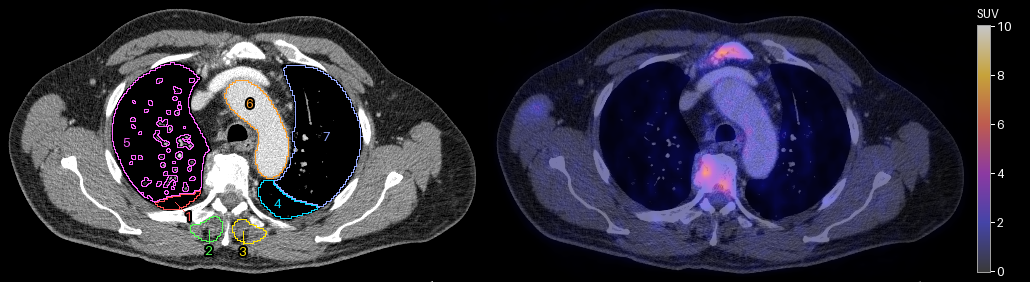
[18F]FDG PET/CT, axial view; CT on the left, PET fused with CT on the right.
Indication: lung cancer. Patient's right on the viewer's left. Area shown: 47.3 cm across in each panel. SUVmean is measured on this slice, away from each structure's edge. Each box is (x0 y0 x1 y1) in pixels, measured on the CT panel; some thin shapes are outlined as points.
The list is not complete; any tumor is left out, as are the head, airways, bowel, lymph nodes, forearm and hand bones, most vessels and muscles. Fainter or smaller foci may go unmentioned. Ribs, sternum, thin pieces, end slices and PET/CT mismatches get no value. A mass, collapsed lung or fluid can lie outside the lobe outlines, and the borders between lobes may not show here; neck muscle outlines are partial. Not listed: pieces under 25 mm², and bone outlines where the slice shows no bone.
Thoracic level.
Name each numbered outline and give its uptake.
1: right lower lobe
2: right deep back muscles, SUVmean 0.7
3: left deep back muscles, SUVmean 0.6
4: left lower lobe, SUVmean 0.7
5: right upper lobe, SUVmean 0.6
6: aorta, SUVmean 1.9
7: left upper lobe, SUVmean 0.7
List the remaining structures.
Left scapula: outline 391,172 401,175 401,179 385,191 382,200 372,211 343,227 339,232 339,240 316,240 316,236 330,235 372,208 380,198 387,176
Right scapula: outline 70,156 76,159 86,192 99,204 115,212 127,225 139,229 139,233 120,231 116,216 86,196 77,174 61,163
Sternum: (226 42 264 61)
Vertebrae (parts of two levels): (215 155 247 195) and (213 199 224 212) and (233 202 246 212) and (193 210 211 223) and (251 218 263 226) and (222 232 227 244); SUVmean 2.2 away from the focus
Right ribs: (152 54 191 67) and (106 84 123 115) and (106 150 120 181) and outline 211,192 211,200 186,221 155,220 149,215 192,207 202,202
Left ribs: (287 44 325 70) and (358 110 370 143) and (332 179 357 209) and (249 199 263 217) and (272 221 285 225)
Focal uptake at the edge of the sternum, at (221 46 251 62): peak SUV 6.4 in this picture. There is a focus of increased uptake in the chest, near the midline, next to the spine (peak SUV 6.2 in this picture), at (208 159 224 184). A focus of increased uptake lies in the spine, at (228 178 241 192); peak SUV 5.5 in this picture. At the edge of a vertebra, degenerative change or muscle can take up FDG; infection, inflammation or a tumor can look the same.